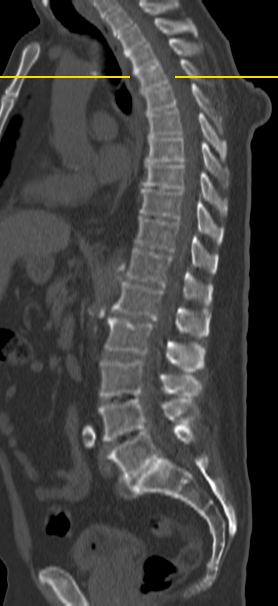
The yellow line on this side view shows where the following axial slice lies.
The line runs through the body of T5.
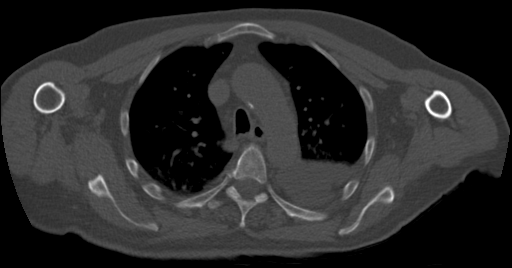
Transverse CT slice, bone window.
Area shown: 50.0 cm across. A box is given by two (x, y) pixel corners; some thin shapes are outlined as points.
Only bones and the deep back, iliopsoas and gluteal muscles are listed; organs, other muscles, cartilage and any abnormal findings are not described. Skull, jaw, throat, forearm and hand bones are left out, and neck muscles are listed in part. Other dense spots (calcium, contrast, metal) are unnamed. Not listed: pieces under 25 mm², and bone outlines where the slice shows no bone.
T5 at (233, 146)-(266, 183) and outline (227, 191) (246, 201) (260, 199) (265, 196) (266, 199) (256, 203) (247, 211) (242, 226) (241, 209) (237, 201). The part of T6 is at (209, 201)-(218, 208) and (228, 187)-(238, 195) and (255, 194)-(266, 198). Left rib 2: (314, 44)-(337, 65). Left rib 3 at (360, 88)-(371, 110). Left rib 4 at (365, 138)-(373, 163). Left rib 5: (341, 180)-(357, 199). Left rib 6: outline (268, 184) (273, 192) (286, 202) (310, 212) (324, 214) (324, 217) (307, 219) (289, 214) (270, 193). Right rib 2: (140, 58)-(157, 83). Right rib 3 at (121, 111)-(128, 135). Right rib 4 at (126, 158)-(137, 177). Right rib 5: (143, 184)-(163, 198). Right rib 6: outline (227, 177) (226, 183) (200, 205) (178, 205) (186, 199) (209, 192) (220, 185). Sternum: (217, 22)-(273, 40). The left humerus is at (424, 89)-(451, 119). Right humerus: (33, 81)-(65, 113). Left scapula at outline (384, 185) (392, 187) (392, 201) (388, 204) (377, 202) (371, 205) (352, 231) (341, 233) (340, 229) (350, 226). Right scapula: outline (97, 174) (102, 175) (115, 203) (126, 216) (130, 216) (133, 221) (154, 223) (157, 227) (142, 229) (141, 225) (126, 221) (108, 198) (93, 194) (89, 181). Left paraspinal muscles: (249, 205)-(283, 231). Right paraspinal muscles at (204, 202)-(239, 226).